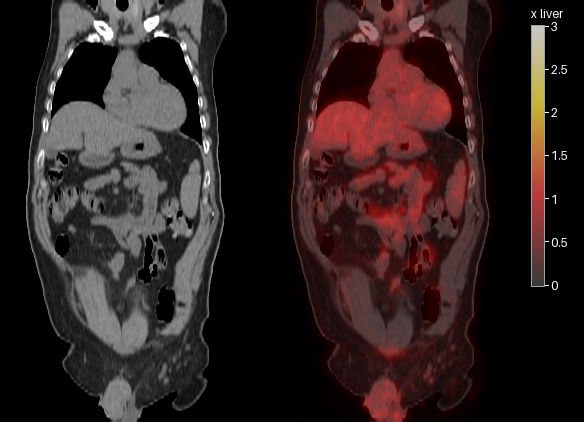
PET/CT with FDG, coronal slice; CT on the left, PET fused with CT on the right.
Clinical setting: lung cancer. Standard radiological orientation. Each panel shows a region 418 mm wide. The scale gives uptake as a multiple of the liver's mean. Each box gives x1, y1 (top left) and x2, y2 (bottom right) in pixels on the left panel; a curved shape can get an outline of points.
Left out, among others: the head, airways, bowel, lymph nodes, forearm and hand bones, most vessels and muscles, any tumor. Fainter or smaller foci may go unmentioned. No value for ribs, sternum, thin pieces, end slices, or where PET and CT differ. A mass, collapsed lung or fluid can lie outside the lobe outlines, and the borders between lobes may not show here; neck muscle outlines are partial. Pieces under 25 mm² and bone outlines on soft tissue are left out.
The plane lies in the front part of the trunk.
Anatomy and uptake:
- Gallbladder: x1=45 y1=147 x2=57 y2=158
- Liver: x1=48 y1=100 x2=150 y2=152; mean uptake on this slice 0.9 times the whole liver's mean
- Left lower lobe: x1=197 y1=138 x2=201 y2=143
- Right middle lobe: x1=52 y1=78 x2=106 y2=112; mean uptake 0.3 times the liver's
- Left upper lobe: outline 155,38 166,38 167,41 174,41 175,44 179,44 185,65 196,88 200,137 192,137 191,133 181,130 188,115 189,103 186,102 180,88 175,87 174,83 163,77 151,62 147,62 146,58 144,62 140,55 141,47 144,44 149,44 150,41 154,41; mean uptake 0.2 times the liver's
- Right upper lobe: x1=61 y1=44 x2=116 y2=80; mean uptake 0.2 times the liver's
- Pancreas: x1=124 y1=163 x2=137 y2=171
- Spleen: x1=181 y1=159 x2=201 y2=218; mean uptake 0.6 times the liver's
- Stomach: x1=121 y1=134 x2=160 y2=158 and x1=80 y1=150 x2=113 y2=168; mean uptake 0.6 times the liver's
- Left thyroid lobe: x1=122 y1=0 x2=137 y2=21
- Right thyroid lobe: x1=113 y1=3 x2=122 y2=18
- Myocardium: x1=141 y1=84 x2=186 y2=130; mean uptake 0.8 times the liver's
- Right atrium: x1=102 y1=78 x2=124 y2=112; mean uptake 0.7 times the liver's
- Left ventricle: x1=151 y1=91 x2=180 y2=124; mean uptake 0.8 times the liver's
- Right ventricle: x1=116 y1=78 x2=157 y2=127; mean uptake 0.8 times the liver's
- Aorta: x1=112 y1=47 x2=137 y2=90; mean uptake 0.8 times the liver's
- Pulmonary artery: x1=137 y1=66 x2=156 y2=77; mean uptake 0.7 times the liver's
- Left clavicle: x1=145 y1=16 x2=158 y2=30
- Right clavicle: x1=94 y1=22 x2=112 y2=40
- Right ribs: x1=86 y1=34 x2=98 y2=43 and x1=68 y1=50 x2=72 y2=58 and x1=58 y1=69 x2=61 y2=77 and x1=50 y1=81 x2=55 y2=93 and x1=47 y1=100 x2=51 y2=112 and x1=43 y1=119 x2=47 y2=130 and x1=37 y1=150 x2=43 y2=165
- Left ribs: x1=154 y1=31 x2=168 y2=37 and x1=181 y1=44 x2=185 y2=49 and x1=185 y1=56 x2=191 y2=71 and x1=193 y1=75 x2=198 y2=87 and x1=198 y1=97 x2=202 y2=105 and x1=200 y1=116 x2=204 y2=127 and x1=203 y1=141 x2=208 y2=152 and x1=204 y1=172 x2=209 y2=187